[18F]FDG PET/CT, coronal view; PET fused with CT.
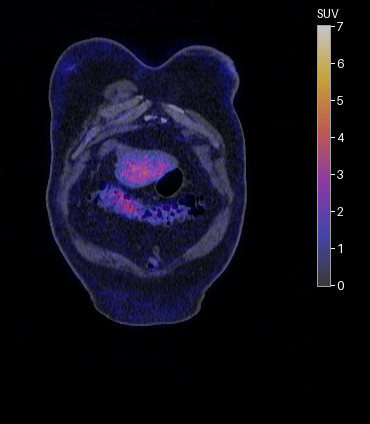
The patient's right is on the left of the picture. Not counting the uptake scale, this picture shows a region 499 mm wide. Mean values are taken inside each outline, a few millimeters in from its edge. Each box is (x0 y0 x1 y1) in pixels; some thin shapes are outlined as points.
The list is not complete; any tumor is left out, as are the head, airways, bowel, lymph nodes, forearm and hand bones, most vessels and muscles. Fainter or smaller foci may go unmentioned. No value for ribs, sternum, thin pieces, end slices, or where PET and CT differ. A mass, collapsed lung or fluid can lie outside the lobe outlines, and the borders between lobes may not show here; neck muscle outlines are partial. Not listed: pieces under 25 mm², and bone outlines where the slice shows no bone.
The plane lies in the front part of the trunk.
On this slice:
Liver: (99 139 177 187); SUVmean 2.0
Stomach: (154 167 185 198); SUVmean 0.1